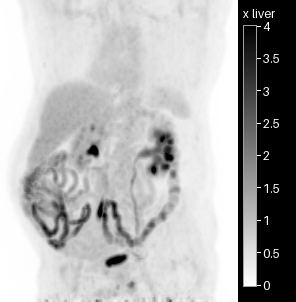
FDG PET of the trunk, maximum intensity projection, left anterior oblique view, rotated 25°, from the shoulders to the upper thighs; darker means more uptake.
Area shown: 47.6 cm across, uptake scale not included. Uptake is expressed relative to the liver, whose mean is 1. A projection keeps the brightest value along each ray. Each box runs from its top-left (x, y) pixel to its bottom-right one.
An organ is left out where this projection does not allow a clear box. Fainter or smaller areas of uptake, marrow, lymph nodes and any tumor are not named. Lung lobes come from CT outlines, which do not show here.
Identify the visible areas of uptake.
The liver is at (24, 80) to (121, 177), projected value about 1.1 x the liver's mean. The spleen is at (135, 86) to (191, 122), projected value about 0.7 x the liver's mean. Right kidney (67, 116) to (107, 175): peak uptake 3.7 times the liver's mean. The left kidney is at (139, 124) to (181, 182), peak over 4 x liver, where the scale ends. Urinary bladder (98, 251) to (131, 270): peak over 4 x liver, where the scale ends.
Further increased uptake at (31, 194) to (70, 250), (101, 199) to (134, 247), (68, 204) to (91, 235), (24, 174) to (35, 195), (96, 199) to (103, 220) and (141, 229) to (149, 237) (brightest of these: peak over 4 x liver, where the scale ends) lies outside the named organs, though on this projection it may overlap them.